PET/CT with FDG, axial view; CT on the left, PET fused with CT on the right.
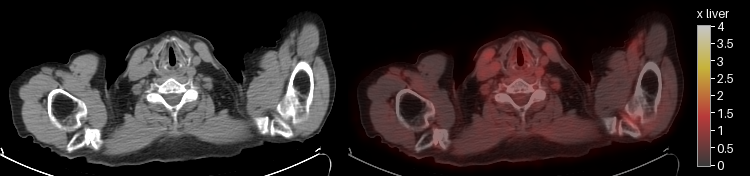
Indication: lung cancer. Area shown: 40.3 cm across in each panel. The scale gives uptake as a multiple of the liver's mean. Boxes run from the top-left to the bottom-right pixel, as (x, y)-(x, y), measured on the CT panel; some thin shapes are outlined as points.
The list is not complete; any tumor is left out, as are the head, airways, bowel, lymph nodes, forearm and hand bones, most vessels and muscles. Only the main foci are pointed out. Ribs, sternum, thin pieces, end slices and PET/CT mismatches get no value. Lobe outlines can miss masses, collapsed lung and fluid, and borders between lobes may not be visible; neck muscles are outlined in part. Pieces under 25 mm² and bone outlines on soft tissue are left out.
Level of the lower cervical spine.
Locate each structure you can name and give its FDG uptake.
Anatomy and uptake:
Left deep back muscles (part): (182, 112)-(197, 128)
Right deep back muscles (part): (145, 111)-(166, 129); mean uptake 0.5 times the liver's
Left clavicle: (257, 118)-(268, 131)
Right clavicle: (88, 129)-(99, 146)
Left humerus: (278, 62)-(312, 121); mean uptake 0.2 times the liver's
Right humerus: (48, 89)-(85, 130); mean uptake 0.1 times the liver's
Left scapula: (269, 117)-(291, 136)
Right scapula: (68, 130)-(89, 150)
Cervical vertebrae (parts of two levels): (147, 79)-(195, 94) and (180, 90)-(196, 103) and (147, 93)-(172, 107) and (168, 97)-(195, 119); mean uptake 0.5 times the liver's